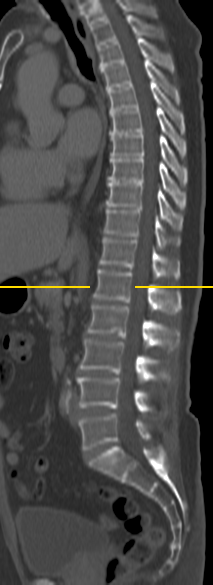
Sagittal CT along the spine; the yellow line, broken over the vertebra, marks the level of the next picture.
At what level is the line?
The slice is at L1.
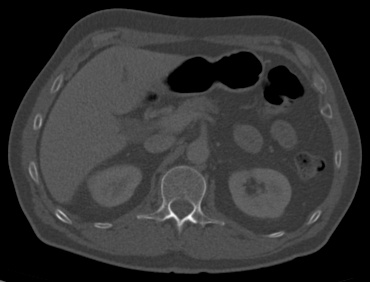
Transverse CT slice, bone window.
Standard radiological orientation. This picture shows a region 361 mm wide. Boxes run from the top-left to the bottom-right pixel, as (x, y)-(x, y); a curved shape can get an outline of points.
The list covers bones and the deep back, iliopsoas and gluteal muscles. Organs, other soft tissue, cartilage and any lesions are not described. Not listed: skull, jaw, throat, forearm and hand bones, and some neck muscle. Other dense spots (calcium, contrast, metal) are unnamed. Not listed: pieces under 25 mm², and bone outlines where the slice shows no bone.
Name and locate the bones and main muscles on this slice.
Labeled structures:
L1 vertebra: outline (176, 166) (191, 167) (203, 177) (201, 213) (223, 221) (221, 225) (207, 222) (202, 227) (189, 219) (178, 225) (172, 216) (160, 222) (151, 217) (138, 217) (152, 214) (162, 205) (162, 177)
Left deep back muscles: (184, 226)-(263, 257)
Right deep back muscles: (87, 223)-(174, 253)
Right ribs: (50, 75)-(61, 91) and (33, 115)-(41, 130) and (28, 163)-(38, 183) and (56, 209)-(71, 223) and (95, 223)-(111, 228)
Left ribs: (315, 78)-(326, 93) and (321, 104)-(331, 117) and (335, 151)-(340, 168) and (307, 211)-(320, 223) and (265, 232)-(283, 236)